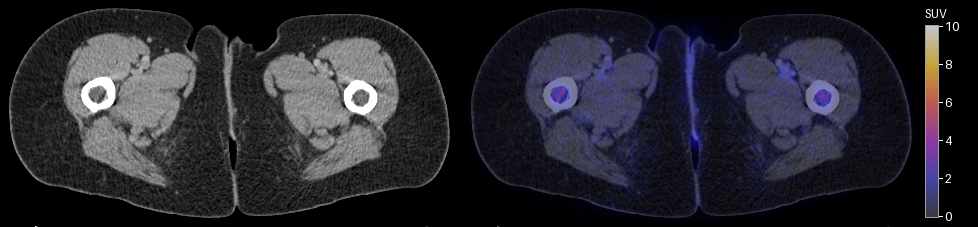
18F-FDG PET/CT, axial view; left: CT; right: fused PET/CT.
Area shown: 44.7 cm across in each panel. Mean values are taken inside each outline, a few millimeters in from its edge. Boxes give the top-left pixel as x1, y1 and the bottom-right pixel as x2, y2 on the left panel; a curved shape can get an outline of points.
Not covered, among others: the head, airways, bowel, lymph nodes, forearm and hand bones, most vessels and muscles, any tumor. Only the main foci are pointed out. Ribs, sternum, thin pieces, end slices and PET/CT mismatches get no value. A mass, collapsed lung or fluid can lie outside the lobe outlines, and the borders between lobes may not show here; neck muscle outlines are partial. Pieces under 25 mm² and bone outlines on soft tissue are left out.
Level of the upper thighs, below the pelvic bones.
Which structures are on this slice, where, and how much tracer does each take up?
| Structure | Location | Uptake |
|---|---|---|
| left gluteus maximus | x1=313 y1=126 x2=378 y2=173 | SUVmean 0.4 |
| right gluteus maximus | x1=83 y1=123 x2=158 y2=179 | SUVmean 0.5 |
| left femur | x1=344 y1=80 x2=376 y2=114 | SUVmean 1.7 |
| right femur | x1=81 y1=77 x2=114 y2=111 | SUVmean 1.7 |